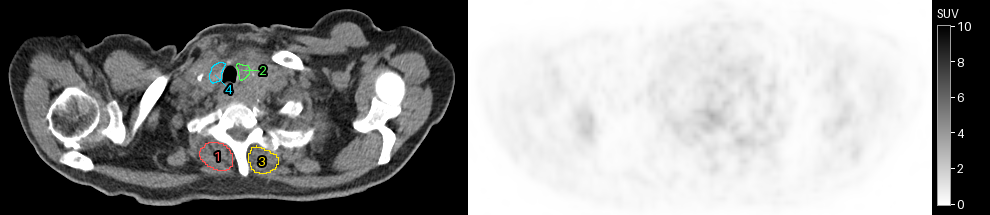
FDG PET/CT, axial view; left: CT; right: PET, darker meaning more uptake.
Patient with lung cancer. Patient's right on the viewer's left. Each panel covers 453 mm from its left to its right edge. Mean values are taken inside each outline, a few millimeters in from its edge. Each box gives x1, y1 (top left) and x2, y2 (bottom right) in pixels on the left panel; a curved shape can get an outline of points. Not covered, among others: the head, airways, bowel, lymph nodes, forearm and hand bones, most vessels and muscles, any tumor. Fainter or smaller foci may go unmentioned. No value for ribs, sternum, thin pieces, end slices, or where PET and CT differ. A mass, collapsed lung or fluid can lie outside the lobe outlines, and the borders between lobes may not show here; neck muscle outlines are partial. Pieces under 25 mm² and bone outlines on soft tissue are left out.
Level of the thoracic inlet.
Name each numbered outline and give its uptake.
1: right deep back muscles, SUVmean 0.5
2: left thyroid lobe
3: left deep back muscles, SUVmean 0.6
4: right thyroid lobe
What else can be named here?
Left clavicle: x1=272 y1=51 x2=303 y2=70; SUVmean 0.9
Right clavicle: outline 163,76 167,78 164,87 134,129 145,93; SUVmean 0.4
Left humerus: x1=374 y1=71 x2=404 y2=105; SUVmean 0.4
Right humerus: x1=47 y1=87 x2=99 y2=148; SUVmean 0.6
Left scapula: x1=353 y1=98 x2=400 y2=163; SUVmean 1.1
Right scapula: x1=91 y1=104 x2=125 y2=144 and x1=61 y1=144 x2=92 y2=170; SUVmean 1.2
Vertebrae (parts of two levels): outline 236,105 246,106 256,120 250,127 233,124 224,131 236,142 243,142 250,134 256,136 244,153 247,163 244,175 240,173 236,154 227,142 197,132 202,126 210,128 216,125 225,111 and x1=251 y1=128 x2=276 y2=150; SUVmean 2.0
Right rib: x1=188 y1=111 x2=219 y2=130
Left ribs: x1=281 y1=102 x2=301 y2=116 and x1=254 y1=108 x2=259 y2=114 and x1=270 y1=130 x2=312 y2=146